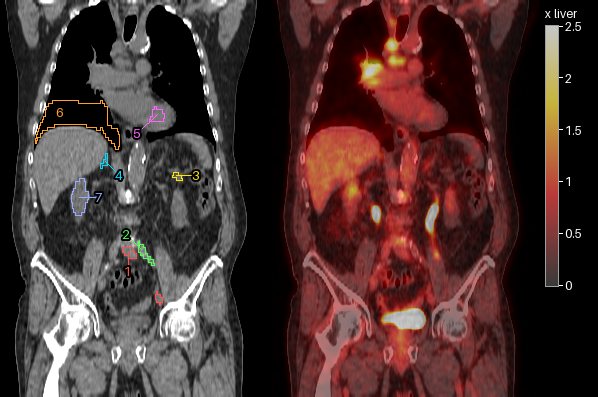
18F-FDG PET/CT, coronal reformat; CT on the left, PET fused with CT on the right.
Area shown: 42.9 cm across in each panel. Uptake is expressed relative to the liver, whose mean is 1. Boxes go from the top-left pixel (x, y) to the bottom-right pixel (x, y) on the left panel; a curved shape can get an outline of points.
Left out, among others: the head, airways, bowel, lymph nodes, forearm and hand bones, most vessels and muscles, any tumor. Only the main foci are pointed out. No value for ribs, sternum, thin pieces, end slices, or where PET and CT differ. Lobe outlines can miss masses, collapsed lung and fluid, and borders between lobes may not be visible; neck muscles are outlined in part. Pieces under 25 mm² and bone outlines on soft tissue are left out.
The plane lies in the middle of the trunk.
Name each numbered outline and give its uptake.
1: left iliac or femoral vein
2: left iliac artery
3: pancreas
4: right adrenal
5: left ventricle
6: lower lobe of the right lung, about 0.3 x liver
7: right kidney, about 1.1 x liver
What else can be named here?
Left adrenal: (153, 159) to (161, 168)
Bladder: (111, 316) to (150, 327); peak above the display maximum of 2.5 x liver
Left kidney: (171, 191) to (186, 227)
Liver: (33, 128) to (107, 215); mean uptake on this slice 1.1 times the whole liver's mean
Lower lobe of the left lung: outline (192, 116) (203, 116) (204, 119) (208, 119) (215, 146) (208, 137) (204, 137) (203, 133) (195, 133) (194, 130) (165, 133) (164, 137) (149, 140) (148, 134) (170, 131) (178, 122) (184, 122) (185, 119) (191, 119); about 0.2 x liver
Middle lobe of the right lung: (48, 78) to (102, 102); about 0.3 x liver
Upper lobe of the left lung: (146, 6) to (208, 121); about 0.2 x liver
Upper lobe of the right lung: (53, 3) to (115, 80); about 0.2 x liver
Spleen: (179, 134) to (211, 168)
Heart muscle: (146, 103) to (174, 130)
Left atrium: (108, 88) to (153, 121); about 0.8 x liver
Aorta: (128, 144) to (144, 190) and (130, 38) to (147, 49); about 0.9 x liver
Right iliac artery: (98, 266) to (110, 280)
Right common iliac vein: (109, 244) to (118, 258)
Right iliac vein: (98, 278) to (104, 290)
Portal or splenic vein: (168, 169) to (175, 171)
Pulmonary artery: (100, 59) to (148, 87); about 0.9 x liver
Left gluteus medius: (212, 272) to (223, 312); about 0.4 x liver
Right gluteus medius: (29, 278) to (44, 324); about 0.5 x liver
Left gluteus minimus: (201, 278) to (213, 318); about 0.4 x liver
Right gluteus minimus: (42, 272) to (57, 318); about 0.4 x liver
Left iliopsoas muscle: (155, 247) to (202, 302) and (190, 331) to (202, 365); about 0.4 x liver
Right iliopsoas muscle: (56, 241) to (102, 296) and (64, 359) to (66, 365); about 0.4 x liver
Left iliac bone and acetabulum: outline (211, 256) (217, 256) (222, 265) (217, 265) (206, 275) (200, 293) (195, 300) (195, 315) (179, 315) (173, 322) (172, 327) (168, 327) (167, 333) (163, 333) (161, 337) (159, 325) (162, 309) (168, 303) (176, 303) (177, 300) (182, 299) (206, 263) (209, 262); about 0.3 x liver
Left pubis: (135, 344) to (145, 362)
Right iliac bone and acetabulum: outline (39, 250) (46, 256) (49, 265) (65, 281) (68, 281) (72, 288) (76, 288) (85, 297) (88, 297) (89, 302) (96, 309) (99, 325) (97, 337) (94, 333) (94, 325) (90, 321) (85, 321) (80, 315) (65, 315) (62, 312) (62, 297) (57, 290) (56, 284) (47, 271) (42, 271) (37, 265) (31, 265) (35, 253) (38, 253); about 0.5 x liver
Right pubis: (111, 347) to (120, 362)
Left femur: (171, 316) to (195, 343); about 0.2 x liver
Right femur: (43, 313) to (89, 396); about 0.3 x liver
Left humerus: (210, 0) to (226, 5)
Right humerus: (39, 0) to (55, 2)
Vertebra: (128, 0) to (134, 2)
Right ribs: (89, 0) to (99, 5) and (70, 13) to (78, 18) and (62, 28) to (66, 33) and (56, 44) to (60, 52) and (51, 63) to (55, 71) and (45, 84) to (49, 93) and (40, 100) to (44, 112) and (32, 122) to (37, 133) and (29, 153) to (31, 162) and (29, 178) to (33, 187)
Left ribs: (165, 6) to (174, 12) and (183, 19) to (190, 27) and (193, 34) to (197, 43) and (198, 50) to (202, 55) and (200, 66) to (205, 74) and (204, 84) to (208, 96) and (207, 103) to (212, 115) and (212, 128) to (217, 140) and (216, 159) to (219, 171) and (217, 178) to (221, 187)
A focus of increased uptake lies in the chest, right of the midline, next to the upper lobe of the right lung and the pulmonary artery, at (90, 59) to (110, 83); peak above the display maximum of 2.5 x liver. Focal uptake in the chest, near the midline, next to the upper lobe of the right lung, at (114, 38) to (125, 52): peak above the display maximum of 2.5 x liver. A focus of increased uptake lies in the chest, near the midline, at (116, 56) to (132, 65); up to 2.2 x liver.
Further areas of uptake in the abdomen or pelvis: (154, 203) to (165, 230) and (100, 206) to (108, 221); highest among them: peak above the display maximum of 2.5 x liver.